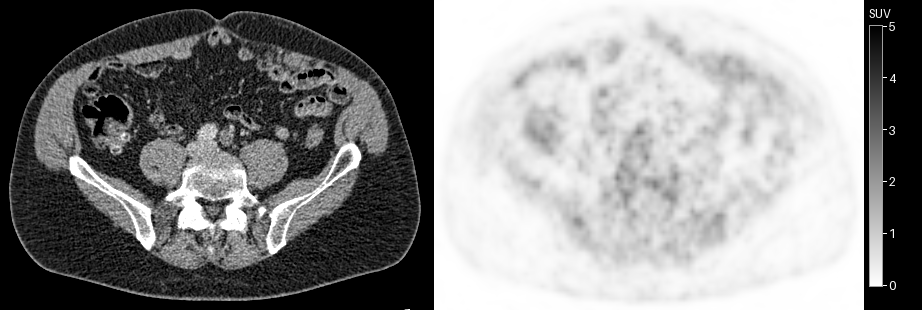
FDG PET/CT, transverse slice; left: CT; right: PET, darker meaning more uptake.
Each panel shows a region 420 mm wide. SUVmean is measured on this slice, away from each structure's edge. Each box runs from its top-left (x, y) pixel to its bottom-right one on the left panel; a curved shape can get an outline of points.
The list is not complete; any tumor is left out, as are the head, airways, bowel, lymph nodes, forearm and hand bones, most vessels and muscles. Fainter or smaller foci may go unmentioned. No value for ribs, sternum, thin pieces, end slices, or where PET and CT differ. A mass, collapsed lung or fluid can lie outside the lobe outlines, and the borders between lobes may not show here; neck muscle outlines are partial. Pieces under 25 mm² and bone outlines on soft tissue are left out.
Pelvic level.
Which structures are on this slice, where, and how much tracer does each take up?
Left common iliac artery: (219, 130) to (234, 145). The right common iliac artery is at (198, 124) to (217, 142), mean SUV 1.9. Left common iliac vein: (205, 141) to (217, 149). The right common iliac vein is at (187, 141) to (203, 156). Left paraspinal muscles, (219, 234) to (261, 266), mean SUV 1.0. The right paraspinal muscles are at (161, 224) to (206, 265), mean SUV 0.9. Left gluteus medius outline (349, 172) (354, 172) (355, 182) (341, 205) (308, 230) (290, 236) (290, 223) (299, 210): mean SUV 0.7. Right gluteus medius, outline (76, 181) (83, 181) (117, 201) (131, 220) (131, 230) (122, 230) (88, 202) (76, 189), mean SUV 0.6. The left psoas muscle is at (242, 141) to (284, 185), mean SUV 0.7. Left iliacus muscle, outline (330, 155) (331, 165) (315, 185) (286, 199) (276, 197) (279, 190) (289, 184) (317, 174), mean SUV 0.6. Right psoas muscle, (141, 140) to (184, 183), mean SUV 0.7. The right iliacus muscle is at (110, 178) to (138, 196). Left iliac bone, outline (349, 141) (360, 152) (357, 165) (295, 209) (284, 232) (284, 245) (270, 254) (265, 238) (272, 223) (270, 214) (273, 209) (314, 190) (326, 179) (339, 149), mean SUV 1.0. The right iliac bone is at outline (73, 155) (78, 155) (105, 183) (149, 207) (155, 235) (154, 245) (149, 250) (136, 237) (135, 223) (127, 209) (114, 197) (70, 171) (70, 157), mean SUV 1.2. Sacrum at (258, 207) to (264, 217). Vertebra, (167, 166) to (255, 230) and (222, 207) to (238, 230), mean SUV 1.5.